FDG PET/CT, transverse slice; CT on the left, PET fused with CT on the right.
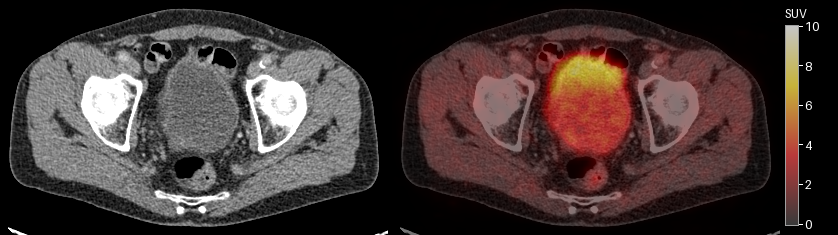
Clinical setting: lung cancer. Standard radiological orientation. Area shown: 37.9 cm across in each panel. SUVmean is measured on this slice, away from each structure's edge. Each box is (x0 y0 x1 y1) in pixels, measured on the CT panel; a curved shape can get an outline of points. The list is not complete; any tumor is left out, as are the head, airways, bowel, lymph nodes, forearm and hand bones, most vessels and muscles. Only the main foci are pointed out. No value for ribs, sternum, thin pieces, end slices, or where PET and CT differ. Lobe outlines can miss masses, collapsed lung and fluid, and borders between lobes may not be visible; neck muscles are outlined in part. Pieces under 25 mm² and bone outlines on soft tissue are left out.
The slice passes through the pelvis.
Bladder, (163 58 237 125), SUV up to 8.0 here. Left external iliac or femoral artery: (259 55 272 67). Right external iliac or femoral artery at (118 51 127 61). The left external iliac or femoral vein is at (247 61 261 77). Right external iliac or femoral vein at (127 58 140 74). Left gluteus maximus, (230 145 354 206), mean SUV 0.9. Right gluteus maximus outline 36,138 53,145 84,148 121,165 134,173 163,206 160,209 144,206 87,181 51,174 36,160: mean SUV 1.1. Left gluteus medius (310 88 355 151): mean SUV 1.2. Right gluteus medius, (27 78 67 144), mean SUV 1.4. Left gluteus minimus, outline 324,84 331,84 334,88 326,120 306,140 290,143 312,112 313,102, mean SUV 1.3. Right gluteus minimus, (59 82 93 135), mean SUV 1.3. Left iliopsoas muscle, (268 53 320 80), mean SUV 1.2. Right iliopsoas muscle, (71 47 121 77), mean SUV 1.2. Left iliac bone and acetabulum (245 75 306 152): mean SUV 0.8. The right iliac bone and acetabulum are at (82 73 141 151), mean SUV 0.8. Sacrum: outline 158,190 168,195 188,198 214,196 222,192 227,193 227,197 205,201 202,212 199,211 200,203 188,204 158,197 156,195 and (178 207 183 212).
Further areas of uptake in the abdomen or pelvis: (204 135 216 145); SUV up to 4.3 here.